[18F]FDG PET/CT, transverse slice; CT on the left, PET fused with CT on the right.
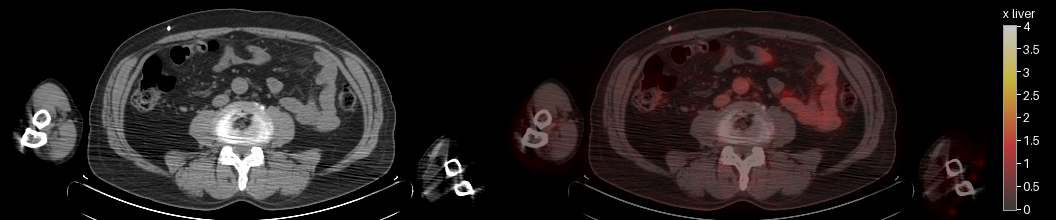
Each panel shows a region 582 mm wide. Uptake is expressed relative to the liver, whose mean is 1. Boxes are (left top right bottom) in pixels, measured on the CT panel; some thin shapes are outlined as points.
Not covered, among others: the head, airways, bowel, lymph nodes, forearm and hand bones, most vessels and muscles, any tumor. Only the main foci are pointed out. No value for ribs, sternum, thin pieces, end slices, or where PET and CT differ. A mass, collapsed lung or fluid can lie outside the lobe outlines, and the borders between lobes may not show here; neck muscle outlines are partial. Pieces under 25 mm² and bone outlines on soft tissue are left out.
Abdominal level.
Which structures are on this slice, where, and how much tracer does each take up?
Outlined structures:
- Aorta: (231 78 247 93); mean uptake 0.8 times the liver's
- Inferior vena cava: (212 94 228 106)
- Left deep back muscles: (250 157 305 197); mean uptake 0.3 times the liver's
- Right deep back muscles: (178 159 235 197); mean uptake 0.2 times the liver's
- Left psoas: (269 108 292 145); mean uptake 0.2 times the liver's
- Right psoas: (192 111 213 144); mean uptake 0.2 times the liver's
- Vertebrae (parts of two levels): (218 150 231 162) and (252 150 263 164) and outline 230,153 240,161 252,154 258,161 258,164 251,165 247,169 242,189 239,187 237,169 232,164 224,163